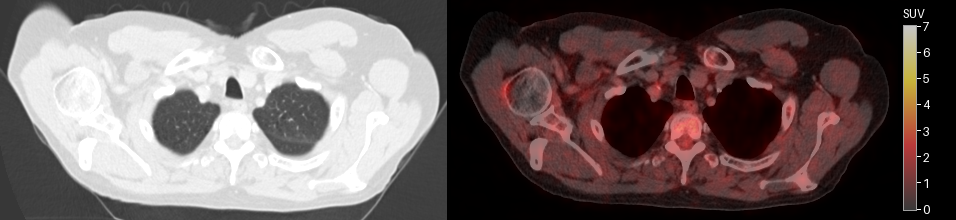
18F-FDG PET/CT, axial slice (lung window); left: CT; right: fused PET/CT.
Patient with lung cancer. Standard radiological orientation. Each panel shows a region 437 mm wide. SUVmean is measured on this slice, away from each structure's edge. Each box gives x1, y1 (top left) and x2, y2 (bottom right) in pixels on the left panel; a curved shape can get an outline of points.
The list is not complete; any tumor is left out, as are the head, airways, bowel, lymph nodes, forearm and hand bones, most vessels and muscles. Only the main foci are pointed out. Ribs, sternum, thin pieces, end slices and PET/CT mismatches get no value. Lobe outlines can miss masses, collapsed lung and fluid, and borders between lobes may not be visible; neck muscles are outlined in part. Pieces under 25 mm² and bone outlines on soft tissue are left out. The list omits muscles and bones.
The slice passes through the thoracic inlet.
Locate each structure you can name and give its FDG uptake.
| Structure | Location | Uptake |
|---|---|---|
| left lower lobe | x1=276 y1=143 x2=313 y2=156 | - |
| left upper lobe | x1=253 y1=82 x2=329 y2=147 | SUVmean 0.4 |
| right upper lobe | x1=153 y1=89 x2=219 y2=155 | SUVmean 0.5 |
| left thyroid lobe | x1=238 y1=70 x2=256 y2=87 | SUVmean 1.1 |
| right thyroid lobe | x1=211 y1=68 x2=229 y2=84 | - |